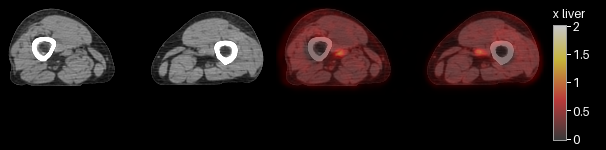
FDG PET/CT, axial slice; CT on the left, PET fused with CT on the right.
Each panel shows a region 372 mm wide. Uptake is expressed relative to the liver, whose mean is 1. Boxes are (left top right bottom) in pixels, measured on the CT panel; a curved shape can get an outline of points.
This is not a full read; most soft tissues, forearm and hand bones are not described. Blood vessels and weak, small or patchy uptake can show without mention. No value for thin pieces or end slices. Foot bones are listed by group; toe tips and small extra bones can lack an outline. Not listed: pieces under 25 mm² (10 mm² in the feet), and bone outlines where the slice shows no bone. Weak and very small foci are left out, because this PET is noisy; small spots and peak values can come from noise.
The slice passes through the thighs.
Anatomy and uptake:
Left femur: (214 40 237 64); mean uptake 0.1 times the liver's
Right femur: (32 37 55 61); mean uptake 0.1 times the liver's